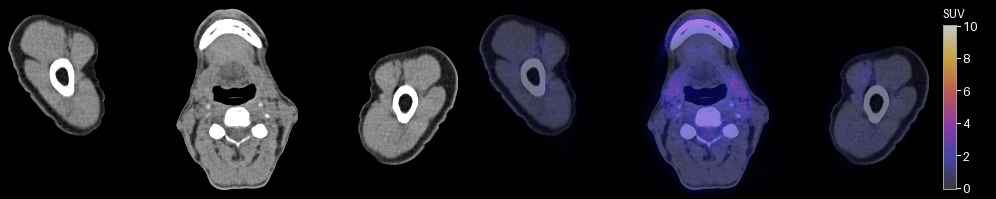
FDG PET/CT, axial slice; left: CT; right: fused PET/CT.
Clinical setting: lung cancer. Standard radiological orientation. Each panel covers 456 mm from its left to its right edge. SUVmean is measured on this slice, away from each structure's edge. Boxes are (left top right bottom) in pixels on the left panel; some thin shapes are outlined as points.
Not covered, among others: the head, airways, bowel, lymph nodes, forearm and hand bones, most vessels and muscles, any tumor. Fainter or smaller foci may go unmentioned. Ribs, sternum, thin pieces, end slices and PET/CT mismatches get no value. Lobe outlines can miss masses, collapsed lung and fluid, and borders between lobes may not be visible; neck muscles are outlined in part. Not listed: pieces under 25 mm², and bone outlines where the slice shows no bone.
Level of the middle cervical spine.
On this slice:
- Left humerus: (393 84 417 122); SUVmean 0.3
- Right humerus: (50 58 73 96); SUVmean 0.4
- Cervical vertebrae (parts of two levels): (225 107 249 124) and (210 124 223 136) and (256 124 264 130) and (253 127 266 136) and (213 131 223 138)